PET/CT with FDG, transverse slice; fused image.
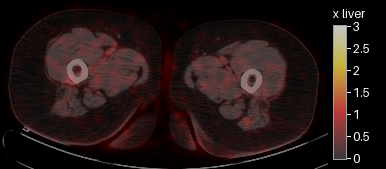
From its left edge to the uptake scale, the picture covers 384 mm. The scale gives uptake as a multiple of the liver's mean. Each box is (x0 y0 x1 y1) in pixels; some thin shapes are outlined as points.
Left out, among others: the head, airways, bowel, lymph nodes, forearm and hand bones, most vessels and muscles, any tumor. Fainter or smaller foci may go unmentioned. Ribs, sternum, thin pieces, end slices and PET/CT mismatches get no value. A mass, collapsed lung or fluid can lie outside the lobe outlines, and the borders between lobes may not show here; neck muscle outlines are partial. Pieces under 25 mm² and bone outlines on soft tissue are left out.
Level of the upper thighs, below the pelvic bones.
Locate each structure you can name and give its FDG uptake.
Left gluteus maximus at (247 105 264 125). The right gluteus maximus is at (59 93 79 111), mean uptake 0.2 times the liver's. Left femur, (241 69 261 92), mean uptake 0.2 times the liver's. The right femur is at (67 59 87 82), mean uptake 0.3 times the liver's.